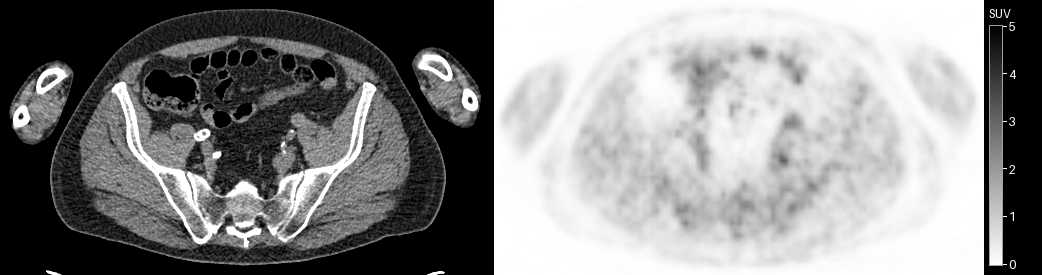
FDG PET/CT, axial view; CT on the left, PET in inverted gray scale on the right.
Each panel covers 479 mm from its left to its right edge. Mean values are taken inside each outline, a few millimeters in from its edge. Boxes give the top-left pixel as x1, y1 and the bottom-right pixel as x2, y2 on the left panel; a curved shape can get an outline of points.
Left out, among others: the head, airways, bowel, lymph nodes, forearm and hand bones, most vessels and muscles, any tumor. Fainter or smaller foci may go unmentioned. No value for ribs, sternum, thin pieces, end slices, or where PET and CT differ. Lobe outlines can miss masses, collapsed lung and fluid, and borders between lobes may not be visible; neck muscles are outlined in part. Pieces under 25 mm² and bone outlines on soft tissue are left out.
Pelvic level.
[{"structure": "left iliac artery", "location": "x1=287 y1=130 x2=295 y2=138"}, {"structure": "right iliac artery", "location": "x1=194 y1=130 x2=209 y2=139"}, {"structure": "left iliac vein", "location": "x1=279 y1=150 x2=295 y2=167"}, {"structure": "right iliac vein", "location": "x1=201 y1=140 x2=212 y2=155"}, {"structure": "left deep back muscles", "location": "x1=254 y1=234 x2=273 y2=244"}, {"structure": "right deep back muscles", "location": "x1=216 y1=231 x2=240 y2=246"}, {"structure": "left gluteus maximus", "location": "outline 379,197 389,197 394,204 378,220 317,246 299,244 302,236 331,217 369,204", "uptake": "SUVmean about 0.6"}, {"structure": "right gluteus maximus", "location": "outline 97,194 118,197 160,217 184,234 186,246 164,243 114,220 94,206 93,199", "uptake": "SUVmean about 0.7"}, {"structure": "left gluteus medius", "location": "outline 387,108 394,111 403,133 406,147 403,176 392,186 359,196 329,212 319,212 325,197 348,174 375,155", "uptake": "SUVmean about 0.9"}, {"structure": "right gluteus medius", "location": "outline 97,110 106,113 106,136 116,155 163,194 166,209 154,209 132,196 88,183 82,170 82,142 91,116", "uptake": "SUVmean about 1.0"}, {"structure": "left gluteus minimus", "location": "outline 375,97 383,104 384,113 374,149 360,166 344,173 361,152 365,119", "uptake": "SUVmean about 0.9"}, {"structure": "right gluteus minimus", "location": "outline 110,100 115,100 120,110 127,147 147,173 127,163 117,152 107,124", "uptake": "SUVmean about 0.9"}, {"structure": "left iliopsoas", "location": "x1=296 y1=91 x2=360 y2=166", "uptake": "SUVmean about 0.9"}, {"structure": "right iliopsoas", "location": "x1=136 y1=105 x2=192 y2=166", "uptake": "SUVmean about 0.8"}, {"structure": "left ilium", "location": "outline 365,82 374,85 375,90 364,119 360,152 332,179 303,229 286,241 281,240 278,233 293,212 291,207 302,181 301,174 311,168 332,164 347,150", "uptake": "SUVmean about 1.5"}, {"structure": "right ilium", "location": "outline 119,82 126,84 144,149 167,167 183,171 192,200 210,230 209,238 203,243 194,241 182,217 168,201 161,182 128,146 127,120 121,100 113,92 114,85", "uptake": "SUVmean about 1.4"}, {"structure": "sacrum", "location": "x1=190 y1=174 x2=300 y2=246", "uptake": "SUVmean about 1.5"}]